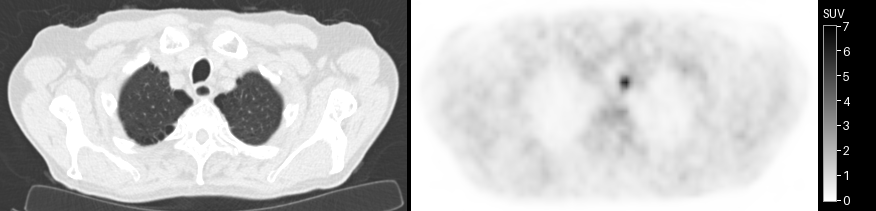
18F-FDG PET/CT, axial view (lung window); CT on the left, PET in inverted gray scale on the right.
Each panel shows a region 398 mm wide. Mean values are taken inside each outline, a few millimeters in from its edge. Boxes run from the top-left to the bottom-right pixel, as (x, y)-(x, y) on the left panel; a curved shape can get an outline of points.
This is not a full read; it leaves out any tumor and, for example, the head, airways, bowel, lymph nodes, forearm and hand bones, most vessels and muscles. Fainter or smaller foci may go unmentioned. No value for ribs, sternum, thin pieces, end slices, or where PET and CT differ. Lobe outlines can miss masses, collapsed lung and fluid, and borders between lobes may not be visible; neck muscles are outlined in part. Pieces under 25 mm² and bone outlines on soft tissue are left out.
The slice passes through the thoracic inlet.
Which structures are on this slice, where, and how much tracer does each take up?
Left upper lobe, (215, 71)-(283, 144), SUVmean 0.4. Right upper lobe (118, 62)-(192, 144): SUVmean 0.3. The left thyroid lobe is at (208, 53)-(223, 69) and (201, 47)-(205, 56). Right thyroid lobe at (180, 46)-(200, 67). The left deep back muscles are at (207, 153)-(237, 177), SUVmean 0.8. Right deep back muscles (162, 152)-(195, 178): SUVmean 0.7. Left clavicle (214, 32)-(248, 58): SUVmean 0.9. Right clavicle, (157, 28)-(187, 52), SUVmean 0.9. Left scapula, outline (336, 89) (351, 93) (356, 103) (355, 110) (340, 122) (347, 138) (341, 169) (331, 171) (331, 147) (320, 139) (298, 151) (272, 179) (314, 132) (330, 94), SUVmean 1.0. The right scapula is at outline (62, 96) (73, 101) (90, 142) (102, 145) (109, 153) (135, 168) (136, 179) (129, 171) (121, 171) (102, 151) (94, 151) (88, 146) (82, 146) (76, 155) (80, 178) (68, 174) (72, 161) (66, 147) (67, 128) (50, 110) (52, 102), SUVmean 1.1. Vertebrae (parts of two levels), (184, 99)-(221, 124) and outline (188, 125) (201, 125) (194, 135) (199, 145) (210, 138) (204, 126) (210, 125) (217, 128) (218, 137) (237, 152) (234, 155) (221, 149) (211, 152) (201, 165) (201, 183) (198, 183) (199, 167) (195, 156) (186, 149) (175, 147) (176, 142) (184, 137), SUVmean 1.7. Right ribs: (124, 53)-(147, 74) and (102, 95)-(115, 115) and (168, 120)-(184, 139) and (114, 138)-(134, 152). The left ribs are at (259, 67)-(280, 83) and (284, 105)-(297, 126) and outline (223, 122) (229, 133) (242, 144) (250, 147) (264, 145) (277, 148) (277, 151) (263, 158) (245, 154) (221, 135) (220, 126).
Focal uptake in the lower neck or upper chest, near the midline, at (208, 76)-(219, 88): peak SUV 6.1 in this picture.